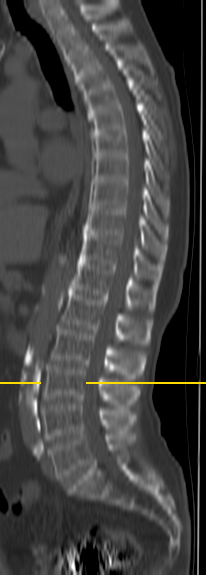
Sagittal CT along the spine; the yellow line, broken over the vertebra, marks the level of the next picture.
Level: L3.
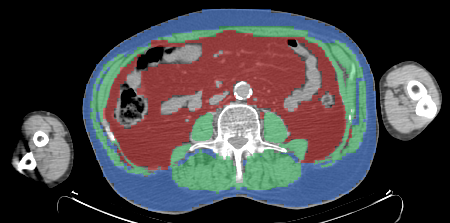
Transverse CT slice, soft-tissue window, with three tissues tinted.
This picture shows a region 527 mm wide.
Cross-sectional areas at the third lumbar vertebra:
Red: visceral fat, 224 cm²
Green: skeletal muscle, 146 cm²
Blue: subcutaneous fat, 177 cm²